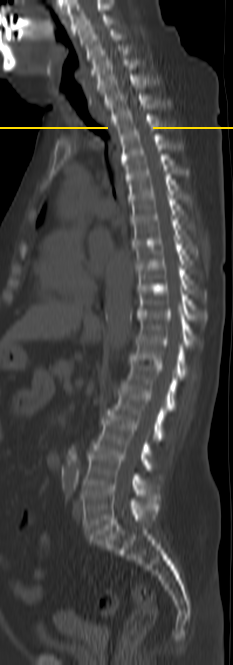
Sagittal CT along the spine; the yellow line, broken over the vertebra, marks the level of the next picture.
Level: T2.
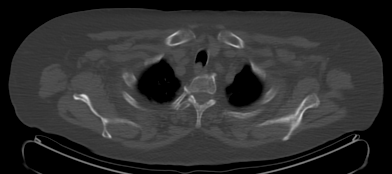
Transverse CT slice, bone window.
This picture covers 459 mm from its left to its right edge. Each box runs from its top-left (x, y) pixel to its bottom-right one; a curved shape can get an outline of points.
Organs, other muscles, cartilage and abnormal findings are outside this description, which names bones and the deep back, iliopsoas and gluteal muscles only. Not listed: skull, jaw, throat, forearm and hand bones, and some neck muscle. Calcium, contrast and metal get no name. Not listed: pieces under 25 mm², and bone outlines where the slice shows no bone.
Structures:
T2 vertebra: (189, 75) to (215, 93) and (193, 100) to (214, 127)
Part of T3: (177, 95) to (194, 109)
Left clavicle: (221, 33) to (244, 47)
Right clavicle: (164, 31) to (189, 46)
Left scapula: outline (310, 94) (316, 95) (319, 103) (303, 112) (301, 124) (288, 138) (283, 138) (288, 131) (285, 123) (259, 124) (286, 115)
Right scapula: outline (81, 93) (88, 95) (100, 114) (129, 119) (137, 124) (109, 123) (106, 128) (110, 137) (104, 136) (101, 120) (85, 102) (73, 97)
Left deep back muscles: (203, 108) to (223, 127)
Right deep back muscles: (170, 108) to (194, 127)
Right ribs: (145, 49) to (165, 65) and (123, 72) to (135, 86) and (173, 87) to (188, 107) and (123, 92) to (140, 108)
Left ribs: (250, 60) to (264, 77) and (261, 89) to (275, 103) and (226, 111) to (256, 118)